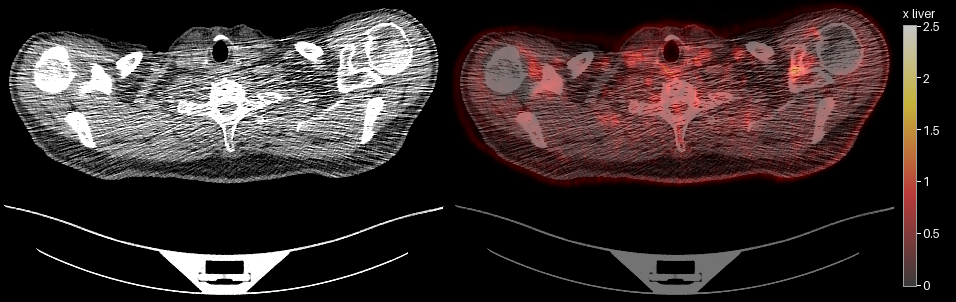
FDG PET/CT, axial view; left: CT; right: fused PET/CT.
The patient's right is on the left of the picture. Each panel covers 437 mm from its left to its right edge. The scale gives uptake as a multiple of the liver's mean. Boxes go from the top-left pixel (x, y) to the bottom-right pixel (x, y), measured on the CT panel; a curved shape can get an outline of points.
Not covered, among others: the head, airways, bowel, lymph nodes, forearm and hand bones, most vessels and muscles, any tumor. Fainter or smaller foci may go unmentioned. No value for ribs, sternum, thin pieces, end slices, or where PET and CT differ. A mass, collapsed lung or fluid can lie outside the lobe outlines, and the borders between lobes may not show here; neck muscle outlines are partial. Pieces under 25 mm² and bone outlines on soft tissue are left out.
Level of the thoracic inlet.
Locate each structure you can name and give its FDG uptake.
[{"structure": "right thyroid lobe", "location": "(195, 56) to (201, 63)"}, {"structure": "left deep back muscles", "location": "(236, 119) to (266, 148)", "uptake": "mean uptake 0.3 times the liver's"}, {"structure": "right deep back muscles", "location": "(190, 120) to (221, 150)", "uptake": "mean uptake 0.3 times the liver's"}, {"structure": "left clavicle", "location": "(295, 42) to (322, 62)", "uptake": "mean uptake 0.3 times the liver's"}, {"structure": "right clavicle", "location": "(116, 52) to (142, 77)", "uptake": "mean uptake 0.3 times the liver's"}, {"structure": "left humerus", "location": "(362, 23) to (412, 75)", "uptake": "mean uptake 0.1 times the liver's"}, {"structure": "right humerus", "location": "(33, 46) to (76, 95)", "uptake": "mean uptake 0.1 times the liver's"}, {"structure": "left scapula", "location": "(337, 44) to (382, 95) and (361, 97) to (385, 143)", "uptake": "mean uptake 0.5 times the liver's"}, {"structure": "right scapula", "location": "(72, 60) to (113, 97) and (62, 112) to (95, 147)", "uptake": "mean uptake 0.5 times the liver's"}, {"structure": "vertebrae (parts of two levels)", "location": "(211, 79) to (241, 96) and outline (239, 92) (248, 100) (262, 102) (264, 107) (248, 111) (237, 121) (232, 136) (233, 150) (229, 150) (222, 127) (210, 115) (190, 115) (188, 110) (190, 105) (207, 103) (213, 96) (223, 99) (216, 107) (223, 116) (229, 117) (237, 105) (226, 98)", "uptake": "mean uptake 0.6 times the liver's"}, {"structure": "right rib", "location": "(178, 101) to (190, 112)"}, {"structure": "left rib", "location": "(257, 92) to (281, 103)"}]